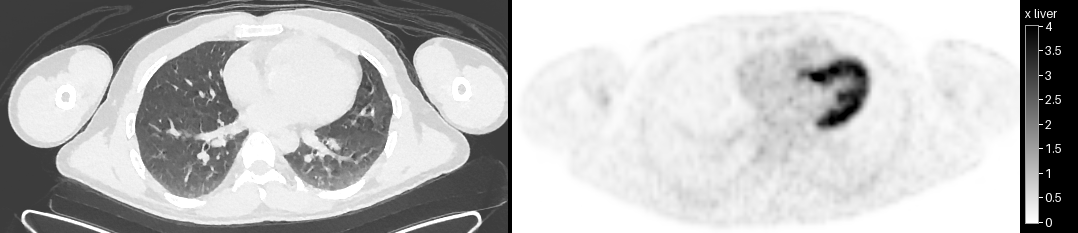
FDG PET/CT, axial slice (lung window); CT on the left, PET in inverted gray scale on the right.
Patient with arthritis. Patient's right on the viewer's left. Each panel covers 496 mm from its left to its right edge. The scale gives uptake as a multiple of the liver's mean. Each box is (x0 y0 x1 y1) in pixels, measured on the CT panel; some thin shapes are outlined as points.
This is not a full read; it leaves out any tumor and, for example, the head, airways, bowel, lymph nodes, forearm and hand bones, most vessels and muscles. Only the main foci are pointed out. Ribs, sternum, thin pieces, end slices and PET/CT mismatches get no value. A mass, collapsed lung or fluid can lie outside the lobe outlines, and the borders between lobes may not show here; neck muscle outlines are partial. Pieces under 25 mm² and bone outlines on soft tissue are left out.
The slice passes through the chest.
On this slice:
Left lower lobe: (284 128 386 190); mean uptake 0.4 times the liver's
Right lower lobe: (136 99 247 197); mean uptake 0.3 times the liver's
Right middle lobe: (143 40 244 113); mean uptake 0.2 times the liver's
Left upper lobe: (324 56 393 141); mean uptake 0.2 times the liver's
Myocardium: outline 330,57 352,67 355,92 341,114 326,122 314,122 308,119 308,115 332,109 344,96 347,86 345,73 335,65 324,66 306,77 291,77 287,73 319,58; mean uptake 3.2 times the liver's
Left atrium: (245 95 307 128); mean uptake 0.8 times the liver's
Right atrium: (225 52 264 102); mean uptake 0.8 times the liver's
Left ventricle: (279 66 346 114); mean uptake 1.8 times the liver's
Right ventricle: (265 38 332 74); mean uptake 0.9 times the liver's
Aorta: (277 131 299 151); mean uptake 0.7 times the liver's
Left deep back muscles: (267 184 307 206); mean uptake 0.3 times the liver's
Right deep back muscles: (217 184 258 208); mean uptake 0.3 times the liver's
Left humerus: (452 77 471 101); mean uptake 0.1 times the liver's
Right humerus: (56 83 75 110); mean uptake 0.1 times the liver's
Sternum: (242 23 282 36)
Vertebrae (parts of two levels): (241 132 274 165) and (238 172 282 184) and (260 191 265 199); mean uptake 0.8 times the liver's
Right ribs: (137 58 164 92) and (127 115 135 137) and (131 150 144 179) and (167 195 206 207)
Left ribs: (364 52 386 76) and (393 95 400 117) and (385 132 395 157) and outline 297,178 314,192 346,189 361,181 361,185 349,196 331,199 300,189